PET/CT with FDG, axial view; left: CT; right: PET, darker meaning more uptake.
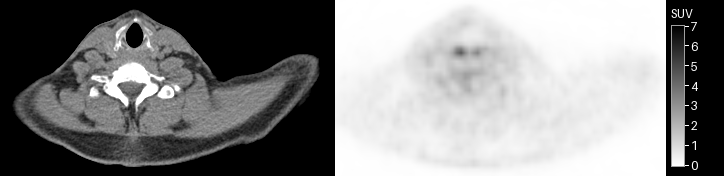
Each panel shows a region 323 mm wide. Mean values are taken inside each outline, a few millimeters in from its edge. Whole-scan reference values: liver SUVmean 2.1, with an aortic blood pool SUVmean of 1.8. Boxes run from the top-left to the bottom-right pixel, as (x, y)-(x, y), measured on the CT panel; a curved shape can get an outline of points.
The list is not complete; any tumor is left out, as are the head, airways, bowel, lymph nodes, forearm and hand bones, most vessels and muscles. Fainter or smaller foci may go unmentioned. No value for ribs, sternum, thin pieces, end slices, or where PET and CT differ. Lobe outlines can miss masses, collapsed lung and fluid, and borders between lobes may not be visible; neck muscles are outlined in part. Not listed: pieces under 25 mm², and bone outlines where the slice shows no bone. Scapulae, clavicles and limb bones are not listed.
Lower neck.
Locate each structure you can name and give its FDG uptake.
Left deep back muscles (part), (141, 100)-(172, 133), SUVmean 0.8. The right deep back muscles (part) are at (91, 97)-(123, 128), SUVmean 0.8. The vertebrae (parts of two levels) are at outline (125, 65) (140, 65) (150, 74) (164, 79) (158, 81) (154, 76) (149, 77) (149, 84) (157, 86) (157, 90) (145, 96) (137, 108) (136, 99) (146, 82) (121, 81) (115, 85) (126, 97) (125, 105) (120, 98) (105, 91) (104, 82) (91, 78) (104, 75) (110, 80) (113, 72) and (159, 86)-(172, 98) and (91, 88)-(97, 94), SUVmean 2.1.
There is a focus of increased uptake in the lower neck, near the midline, in front of the spine (peak SUV 4.4 in this picture), at (119, 48)-(130, 56).